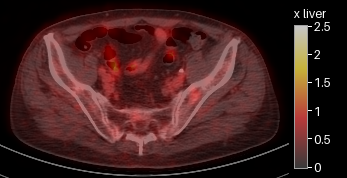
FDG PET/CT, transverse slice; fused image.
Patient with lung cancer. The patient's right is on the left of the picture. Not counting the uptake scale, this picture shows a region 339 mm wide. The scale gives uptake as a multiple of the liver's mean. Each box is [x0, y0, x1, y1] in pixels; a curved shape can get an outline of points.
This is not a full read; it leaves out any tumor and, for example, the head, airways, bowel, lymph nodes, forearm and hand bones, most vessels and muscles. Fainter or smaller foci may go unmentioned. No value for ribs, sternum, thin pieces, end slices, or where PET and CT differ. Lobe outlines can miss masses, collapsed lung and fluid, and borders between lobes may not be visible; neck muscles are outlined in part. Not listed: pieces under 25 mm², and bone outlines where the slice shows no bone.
The slice passes through the pelvis.
Anatomy and uptake:
- Left iliac artery: [178, 69, 184, 76]
- Right iliac artery: [99, 68, 105, 75]
- Left iliac vein: [171, 75, 182, 87]
- Right iliac vein: [102, 74, 110, 83]
- Left deep back muscles: [147, 142, 165, 154]
- Right deep back muscles: [115, 139, 136, 153]; mean uptake 0.3 times the liver's
- Left gluteus maximus: [173, 116, 246, 151]; mean uptake 0.3 times the liver's
- Right gluteus maximus: [34, 113, 105, 151]; mean uptake 0.3 times the liver's
- Left gluteus medius: outline 252,59 258,63 262,74 262,92 258,103 248,110 223,113 195,122 199,114 244,83; mean uptake 0.3 times the liver's
- Right gluteus medius: outline 28,63 41,87 77,109 84,117 82,122 55,111 37,109 27,102 23,93 22,73; mean uptake 0.3 times the liver's
- Left gluteus minimus: outline 241,47 249,53 241,81 221,97 209,100 210,95 233,74 237,52; mean uptake 0.3 times the liver's
- Right gluteus minimus: outline 40,48 44,50 48,71 72,97 73,102 52,91 40,78 35,64; mean uptake 0.3 times the liver's
- Left iliopsoas: [185, 37, 229, 81]; mean uptake 0.3 times the liver's
- Right iliopsoas: [63, 49, 96, 84]; mean uptake 0.3 times the liver's
- Left ilium: outline 234,38 239,41 229,78 203,101 177,134 171,135 181,93 213,70; mean uptake 0.5 times the liver's
- Right ilium: outline 49,33 59,46 70,72 96,93 111,130 107,138 96,130 77,100 52,76 44,40 44,36; mean uptake 0.5 times the liver's
- Sacrum: outline 98,94 117,110 162,109 170,104 175,95 180,94 180,97 166,137 159,136 162,126 151,121 146,130 155,139 144,143 140,153 138,143 126,138 126,134 134,130 129,121 122,126 124,133 116,138 115,130 107,122 98,101; mean uptake 0.5 times the liver's